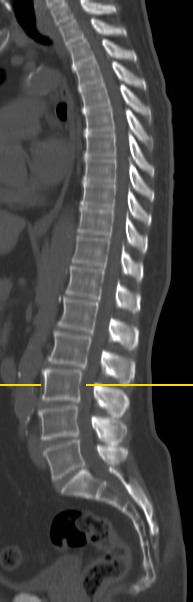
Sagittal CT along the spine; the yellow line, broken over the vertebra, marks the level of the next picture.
The slice is at L3.
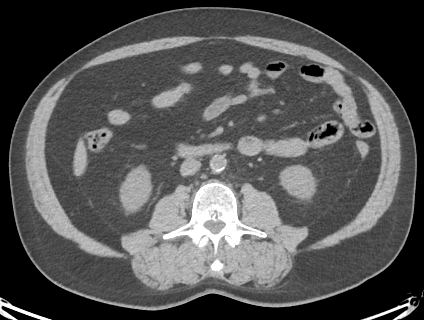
Axial CT, soft-tissue window.
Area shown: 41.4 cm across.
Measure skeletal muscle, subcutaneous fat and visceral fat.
Visceral fat: 349 cm²
Subcutaneous fat: 230 cm²
Skeletal muscle: 199 cm², mean density 23 HU